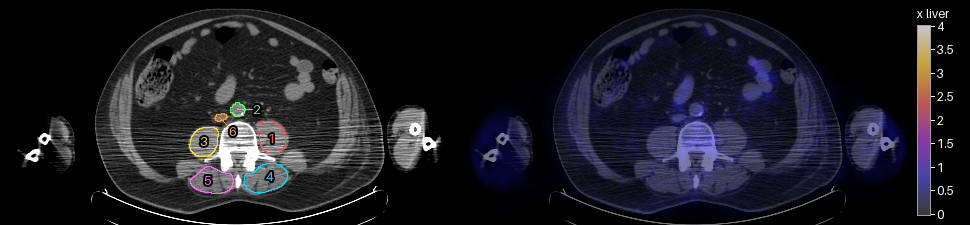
PET/CT with FDG, transverse slice; left: CT; right: fused PET/CT.
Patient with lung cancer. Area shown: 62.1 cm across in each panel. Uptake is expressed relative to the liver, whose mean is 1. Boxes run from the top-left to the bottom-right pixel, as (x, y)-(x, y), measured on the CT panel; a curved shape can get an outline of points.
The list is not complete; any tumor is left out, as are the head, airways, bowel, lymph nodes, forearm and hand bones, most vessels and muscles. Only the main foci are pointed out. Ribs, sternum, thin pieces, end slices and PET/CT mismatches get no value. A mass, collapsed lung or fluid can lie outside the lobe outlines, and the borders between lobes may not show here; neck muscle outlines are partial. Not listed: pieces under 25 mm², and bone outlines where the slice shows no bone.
Abdomen.
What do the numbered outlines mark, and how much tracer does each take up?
1: left psoas, mean uptake 0.3 times the liver's
2: aorta, mean uptake 0.6 times the liver's
3: right psoas, mean uptake 0.3 times the liver's
4: left deep back muscles, mean uptake 0.3 times the liver's
5: right deep back muscles, mean uptake 0.3 times the liver's
6: inferior vena cava
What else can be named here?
Vertebrae (parts of two levels): outline (234, 122) (248, 124) (254, 132) (257, 150) (274, 159) (258, 157) (254, 161) (254, 169) (249, 170) (247, 152) (234, 149) (228, 153) (229, 159) (225, 163) (225, 170) (221, 169) (219, 156) (205, 161) (219, 151) (222, 131) and (227, 160)-(232, 166) and (244, 160)-(249, 169) and (236, 176)-(240, 187); mean uptake 0.7 times the liver's